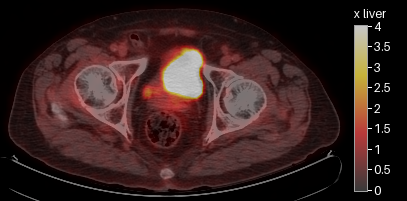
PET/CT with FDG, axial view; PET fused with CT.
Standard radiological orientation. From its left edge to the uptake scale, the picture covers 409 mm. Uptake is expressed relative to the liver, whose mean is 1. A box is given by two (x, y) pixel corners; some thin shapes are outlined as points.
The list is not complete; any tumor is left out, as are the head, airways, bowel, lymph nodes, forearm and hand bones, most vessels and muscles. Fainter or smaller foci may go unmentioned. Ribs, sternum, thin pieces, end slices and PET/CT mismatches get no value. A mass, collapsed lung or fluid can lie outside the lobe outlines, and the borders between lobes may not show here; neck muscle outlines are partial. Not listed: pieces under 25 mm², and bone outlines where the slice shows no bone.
Pelvic level.
Outlined structures:
Urinary bladder: (143, 57)-(200, 97); peak above 4 times the liver's mean, the top of the scale
Left external iliac or femoral artery: (231, 54)-(239, 61)
Right external iliac or femoral artery: (110, 44)-(117, 51)
Left external iliac or femoral vein: (220, 56)-(230, 66)
Right external iliac or femoral vein: (117, 46)-(126, 56)
Left gluteus maximus: (189, 135)-(298, 175); mean uptake 0.4 times the liver's
Right gluteus maximus: (42, 123)-(146, 175); mean uptake 0.4 times the liver's
Left gluteus medius: outline (299, 103) (303, 107) (302, 117) (284, 135) (273, 136) (275, 132) (283, 130) (287, 126) (291, 118) (293, 104)
Right gluteus medius: (34, 84)-(58, 121); mean uptake 0.5 times the liver's
Left gluteus minimus: (272, 100)-(282, 116)
Left iliopsoas: (235, 56)-(270, 75); mean uptake 0.4 times the liver's
Right iliopsoas: (75, 45)-(107, 61); mean uptake 0.5 times the liver's
Left hip bone around the acetabulum: (203, 65)-(249, 143); mean uptake 0.4 times the liver's
Right hip bone around the acetabulum: outline (142, 58) (146, 59) (145, 67) (132, 79) (129, 86) (125, 107) (128, 132) (125, 136) (96, 118) (88, 109) (106, 104) (119, 88) (108, 68) (111, 63); mean uptake 0.5 times the liver's
Coccyx or lowest sacrum: (160, 169)-(172, 178)
Left femur: (224, 78)-(266, 121); mean uptake 0.1 times the liver's
Right femur: (73, 65)-(117, 109) and (56, 109)-(64, 120); mean uptake 0.2 times the liver's
Increased uptake in or close to the urinary bladder lies at (147, 90)-(150, 95) and (162, 48)-(203, 98); highest among them: peak above 4 times the liver's mean, the top of the scale.